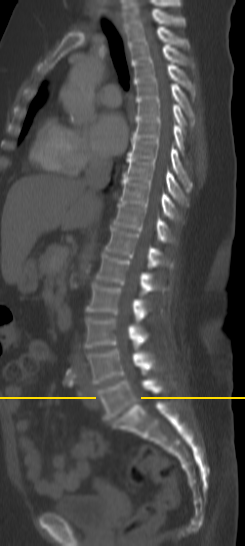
Sagittal CT along the spine; the yellow line, broken over the vertebra, marks the level of the next picture.
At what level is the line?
The slice is at L5.
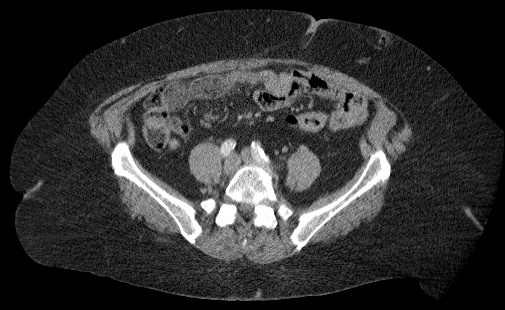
Axial CT, soft-tissue window.
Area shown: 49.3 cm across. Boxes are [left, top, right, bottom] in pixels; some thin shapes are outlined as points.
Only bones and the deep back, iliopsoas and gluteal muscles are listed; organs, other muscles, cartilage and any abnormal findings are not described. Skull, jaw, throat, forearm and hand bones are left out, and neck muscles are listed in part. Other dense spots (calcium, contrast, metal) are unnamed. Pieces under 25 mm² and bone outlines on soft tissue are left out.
Structures:
- L5 vertebra: [225, 167, 273, 201] and [256, 213, 269, 226] and [222, 214, 232, 223]
- Left ilium: outline 378,148 383,151 390,167 387,178 334,213 296,250 290,236 302,214 326,207 349,191
- Right ilium: outline 119,141 126,142 133,163 150,181 192,207 193,218 201,228 193,243 182,235 171,214 153,196 126,176 116,173 111,153
- Sacrum: [277, 205, 292, 220] and [201, 199, 215, 213] and [219, 205, 233, 215] and [265, 208, 272, 215]
- Left deep back muscles: [251, 230, 289, 261]
- Right deep back muscles: [202, 224, 241, 258]
- Left gluteus medius: [314, 184, 383, 241]
- Right gluteus medius: [116, 179, 175, 230]
- Left psoas: [287, 150, 318, 187]
- Left iliacus: outline 364,157 366,157 366,164 357,180 326,203 313,206 313,202 319,197 335,193 343,187
- Right psoas: [190, 144, 221, 183]
- Right iliacus: [153, 177, 178, 193]